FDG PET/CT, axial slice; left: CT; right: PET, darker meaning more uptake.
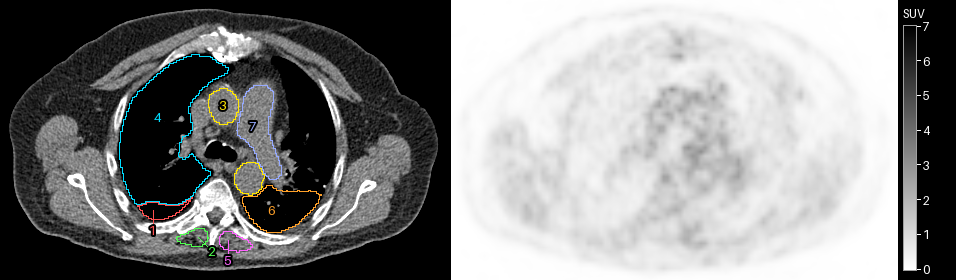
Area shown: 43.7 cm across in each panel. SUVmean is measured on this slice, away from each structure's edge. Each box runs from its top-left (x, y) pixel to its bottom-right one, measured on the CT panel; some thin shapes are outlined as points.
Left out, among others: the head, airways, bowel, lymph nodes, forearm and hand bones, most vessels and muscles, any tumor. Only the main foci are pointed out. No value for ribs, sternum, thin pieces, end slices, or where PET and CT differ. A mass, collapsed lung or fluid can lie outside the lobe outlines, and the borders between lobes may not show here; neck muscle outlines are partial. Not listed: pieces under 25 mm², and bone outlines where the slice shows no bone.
The slice passes through the chest.
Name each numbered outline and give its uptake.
1: right lower lobe
2: right deep back muscles, SUVmean 0.9
3: aorta, SUVmean 1.7
4: right upper lobe, SUVmean 0.6
5: left deep back muscles, SUVmean 1.5
6: left lower lobe, SUVmean 0.7
7: pulmonary artery, SUVmean 1.7
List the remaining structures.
Left upper lobe: (273, 57) to (335, 193) and (283, 186) to (291, 190); SUVmean 0.7
Left scapula: outline (365, 180) (373, 181) (375, 186) (359, 196) (355, 207) (342, 220) (323, 229) (315, 239) (312, 238) (323, 227) (337, 221) (353, 206) (359, 188)
Right scapula: outline (76, 173) (83, 176) (88, 198) (94, 206) (116, 227) (127, 232) (130, 238) (123, 238) (118, 229) (93, 209) (84, 191) (69, 182) (68, 176)
Sternum: (210, 29) to (248, 60)
Vertebrae (parts of two levels): (200, 179) to (235, 209) and outline (202, 207) (210, 208) (205, 213) (207, 223) (197, 224) (192, 229) (182, 233) (177, 232) (182, 225) (198, 216) and (220, 213) to (232, 223) and (208, 228) to (222, 252) and (234, 228) to (247, 238); SUVmean 1.4
Right ribs: (157, 53) to (179, 70) and (114, 97) to (125, 129) and (108, 154) to (116, 176) and (116, 190) to (127, 212) and outline (196, 201) (199, 206) (195, 214) (172, 232) (146, 232) (139, 227) (143, 224) (164, 224) (174, 220) (188, 212)
Left ribs: (322, 83) to (339, 129) and (334, 157) to (342, 187) and (311, 200) to (330, 226) and outline (235, 206) (239, 215) (255, 229) (274, 236) (296, 238) (288, 243) (265, 243) (253, 239) (234, 215)